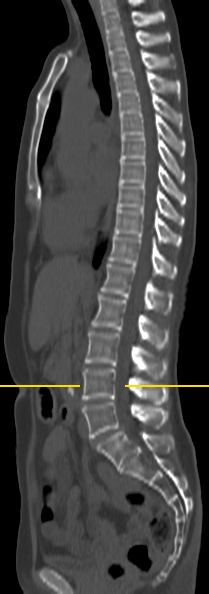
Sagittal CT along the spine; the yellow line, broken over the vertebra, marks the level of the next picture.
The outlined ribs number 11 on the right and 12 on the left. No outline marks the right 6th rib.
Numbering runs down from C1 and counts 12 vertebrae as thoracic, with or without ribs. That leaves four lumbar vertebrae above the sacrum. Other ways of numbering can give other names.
The line runs through the body of L3.
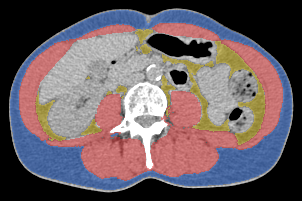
Axial CT, soft-tissue window, with three tissues tinted.
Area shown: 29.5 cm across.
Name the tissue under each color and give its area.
Blue: subcutaneous fat, 95 cm²
Yellow: visceral fat, 31 cm²
Red: skeletal muscle, 121 cm²